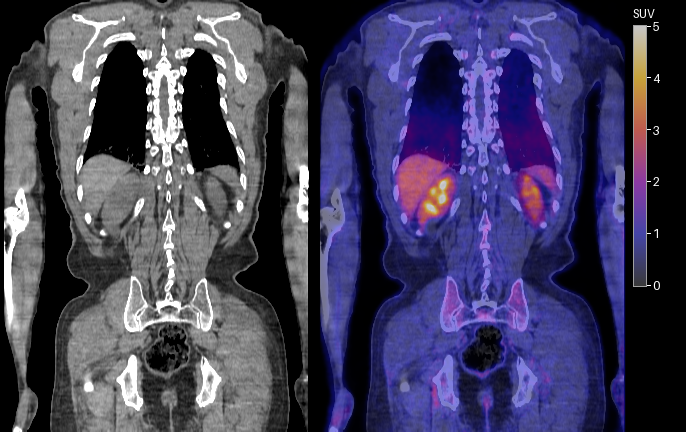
FDG PET/CT, coronal reformat; left: CT; right: fused PET/CT.
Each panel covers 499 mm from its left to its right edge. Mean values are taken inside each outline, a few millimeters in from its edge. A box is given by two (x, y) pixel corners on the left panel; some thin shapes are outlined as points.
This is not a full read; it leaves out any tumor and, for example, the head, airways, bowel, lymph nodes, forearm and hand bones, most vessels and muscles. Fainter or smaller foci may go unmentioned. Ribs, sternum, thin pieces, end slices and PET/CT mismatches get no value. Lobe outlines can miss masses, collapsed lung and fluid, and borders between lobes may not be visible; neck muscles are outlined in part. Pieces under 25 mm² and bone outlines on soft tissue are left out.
The plane lies in the back part of the trunk.
| Structure | Location | Uptake |
|---|---|---|
| left kidney | (206, 177)-(224, 208) | - |
| right kidney | (102, 174)-(135, 231) | SUVmean 4.0, above the liver |
| liver | (82, 155)-(129, 215) | SUVmean 2.6 |
| left lower lobe | (182, 51)-(237, 171) | SUVmean 1.3, below the liver |
| right lower lobe | (83, 90)-(146, 169) | SUVmean 1.3, below the liver |
| left upper lobe | (199, 49)-(213, 60) | - |
| right upper lobe | (94, 44)-(145, 118) | SUVmean 0.5, well below the liver |
| spleen | (214, 167)-(237, 185) | SUVmean 2.1, below the liver |
| left deep back muscles | (171, 169)-(212, 301) and (166, 21)-(182, 62) and (175, 156)-(181, 162) | SUVmean 0.8 |
| right deep back muscles | (128, 170)-(165, 299) and (142, 23)-(160, 62) and (154, 162)-(157, 164) | SUVmean 0.8 |
| left gluteus maximus | (218, 295)-(268, 431) | SUVmean 0.8 |
| right gluteus maximus | (68, 304)-(113, 371) and (86, 421)-(111, 431) | SUVmean 0.8 |
| left gluteus medius | (211, 286)-(220, 312) | - |
| right gluteus medius | (102, 277)-(128, 326) | SUVmean 0.8 |
| left hip bone | (196, 356)-(220, 406) | SUVmean 1.0 |
| left ilium | (191, 279)-(212, 329) | SUVmean 1.5 |
| right hip bone | (116, 355)-(142, 410) | SUVmean 1.1 |
| right ilium | (124, 276)-(145, 331) | SUVmean 1.5 |
| sacrum | (137, 293)-(199, 329) | SUVmean 1.2 |
| right femur | (83, 376)-(92, 392) | - |
| left humerus | (297, 165)-(307, 219) | SUVmean 0.5 |
| right humerus | (12, 188)-(28, 226) | SUVmean 0.3 |
| left scapula | outline (233, 12) (237, 12) (238, 14) (238, 17) (236, 18) (235, 20) (221, 20) (220, 22) (218, 22) (217, 24) (213, 26) (213, 29) (216, 33) (216, 34) (218, 35) (219, 37) (222, 37) (223, 39) (225, 39) (227, 40) (228, 42) (228, 45) (229, 46) (229, 48) (231, 52) (233, 54) (235, 59) (238, 63) (240, 63) (240, 64) (242, 65) (243, 67) (243, 71) (245, 74) (245, 80) (243, 83) (242, 82) (240, 82) (240, 81) (238, 80) (237, 77) (235, 75) (235, 61) (233, 57) (233, 54) (229, 52) (229, 49) (227, 46) (227, 44) (225, 43) (225, 42) (223, 41) (222, 39) (218, 39) (216, 38) (216, 37) (214, 36) (213, 34) (213, 32) (210, 26) (208, 24) (206, 24) (205, 22) (202, 22) (202, 21) (201, 20) (199, 20) (198, 18) (202, 18) (203, 19) (218, 19) (219, 18) (226, 18) (227, 16) (230, 16) (231, 14) (233, 13) | SUVmean 0.9 |
| right scapula | outline (74, 14) (96, 23) (118, 21) (117, 24) (108, 24) (102, 27) (96, 38) (84, 51) (79, 82) (74, 80) (73, 70) (81, 62) (83, 51) (93, 38) (95, 30) (92, 25) (74, 20) | SUVmean 0.9 |
| vertebrae (parts of 15 levels) | (162, 30)-(164, 38) and (161, 46)-(165, 55) and (144, 49)-(151, 60) and (175, 49)-(181, 59) and (155, 56)-(170, 67) and (148, 68)-(178, 85) and (168, 83)-(176, 99) and (152, 84)-(158, 97) and (169, 100)-(175, 117) and (153, 102)-(158, 118) and (151, 119)-(164, 143) and (166, 119)-(178, 143) and (175, 144)-(182, 152) and (150, 146)-(157, 155) and (162, 146)-(171, 166) and (151, 167)-(158, 175) and (180, 167)-(184, 173) and (166, 170)-(170, 183) and (157, 186)-(159, 189) and (166, 191)-(170, 201) and (162, 209)-(173, 229) and (163, 230)-(172, 247) and (166, 249)-(172, 266) and (168, 269)-(173, 278) and (165, 281)-(171, 291) | SUVmean 1.3 |
| right ribs | (103, 33)-(134, 46) and (137, 51)-(143, 59) and (96, 54)-(105, 67) and (143, 68)-(147, 76) and (91, 77)-(98, 90) and (146, 84)-(151, 94) and (88, 100)-(94, 115) and (147, 102)-(151, 111) and (146, 119)-(151, 129) and (83, 126)-(89, 141) and (146, 139)-(150, 147) and (76, 156)-(81, 173) and (144, 165)-(148, 173) and (77, 186)-(81, 201) and (135, 198)-(143, 215) and (85, 214)-(89, 222) and (100, 230)-(104, 234) | - |
| left ribs | (194, 33)-(215, 45) and (183, 49)-(192, 57) and (213, 56)-(224, 67) and (180, 67)-(185, 75) and (217, 76)-(224, 89) and (177, 84)-(182, 92) and (220, 98)-(226, 113) and (176, 100)-(181, 111) and (177, 118)-(181, 127) and (227, 123)-(235, 138) and (181, 139)-(185, 147) and (236, 148)-(244, 162) and (187, 165)-(192, 173) and (241, 174)-(245, 189) and (194, 198)-(203, 210) and (237, 202)-(242, 211) and (225, 223)-(229, 227) | - |
On PET there is increased uptake at (108, 202)-(120, 213), (114, 188)-(118, 194) and (121, 179)-(130, 203), in or next to the right kidney (highest among them: peak above SUV 5, the top of the scale).